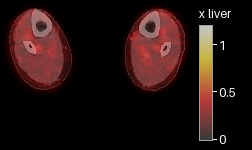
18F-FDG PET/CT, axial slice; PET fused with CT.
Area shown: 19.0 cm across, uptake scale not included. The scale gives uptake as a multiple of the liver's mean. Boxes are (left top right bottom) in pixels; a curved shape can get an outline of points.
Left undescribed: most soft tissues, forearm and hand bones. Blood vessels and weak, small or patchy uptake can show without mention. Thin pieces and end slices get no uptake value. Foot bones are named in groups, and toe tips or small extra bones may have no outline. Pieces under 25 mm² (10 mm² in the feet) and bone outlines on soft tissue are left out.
The slice passes through the lower legs.
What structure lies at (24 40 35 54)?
Right fibula.
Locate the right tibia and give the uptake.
At (30 9 51 37); mean uptake 0.1 times the liver's.
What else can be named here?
Left tibia: (139 10 160 39); mean uptake 0.1 times the liver's
Left fibula: (161 41 171 55)